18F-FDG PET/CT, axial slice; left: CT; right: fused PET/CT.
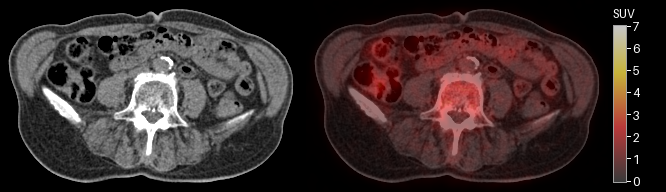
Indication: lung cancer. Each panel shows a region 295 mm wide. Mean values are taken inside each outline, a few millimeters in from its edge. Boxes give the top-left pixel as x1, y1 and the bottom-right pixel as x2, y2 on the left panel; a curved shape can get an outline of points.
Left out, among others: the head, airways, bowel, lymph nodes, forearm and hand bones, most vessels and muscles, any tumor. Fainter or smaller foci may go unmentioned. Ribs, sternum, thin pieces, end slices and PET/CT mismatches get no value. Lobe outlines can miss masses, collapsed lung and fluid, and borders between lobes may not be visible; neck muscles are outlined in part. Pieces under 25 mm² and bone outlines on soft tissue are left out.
Lower abdomen, at the iliac crests.
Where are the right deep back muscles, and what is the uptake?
At x1=86 y1=122 x2=142 y2=166; SUVmean 0.6.
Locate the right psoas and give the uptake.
At x1=96 y1=73 x2=125 y2=105; SUVmean 0.8.
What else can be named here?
Aorta: x1=156 y1=59 x2=168 y2=70
Left psoas: x1=182 y1=80 x2=204 y2=116; SUVmean 0.8
Left ilium: x1=226 y1=111 x2=252 y2=127
Right ilium: outline 43,86 71,106 81,122 74,124 63,116 46,98
Vertebra: x1=114 y1=74 x2=187 y2=155; SUVmean 2.1
Left deep back muscles: x1=154 y1=131 x2=207 y2=169; SUVmean 0.5